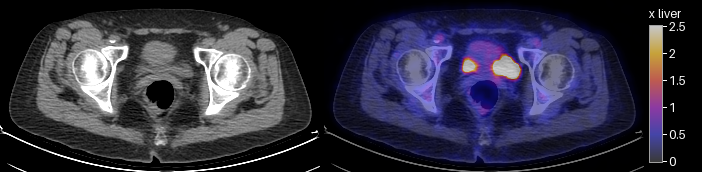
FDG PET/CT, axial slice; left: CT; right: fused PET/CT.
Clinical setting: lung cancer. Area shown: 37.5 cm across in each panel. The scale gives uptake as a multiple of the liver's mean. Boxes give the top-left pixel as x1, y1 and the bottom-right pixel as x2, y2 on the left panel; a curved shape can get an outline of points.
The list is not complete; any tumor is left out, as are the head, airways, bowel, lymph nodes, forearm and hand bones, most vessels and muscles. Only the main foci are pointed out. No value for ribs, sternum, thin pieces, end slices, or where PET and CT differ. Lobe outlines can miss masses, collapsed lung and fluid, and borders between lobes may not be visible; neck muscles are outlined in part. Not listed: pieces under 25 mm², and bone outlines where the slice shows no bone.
Pelvic level.
On this slice:
Urinary bladder: x1=164 y1=64 x2=190 y2=75 and x1=138 y1=65 x2=149 y2=72; peak over 2.5 x liver, where the scale ends
Left external iliac or femoral artery: x1=208 y1=38 x2=214 y2=44
Right external iliac or femoral artery: x1=109 y1=35 x2=116 y2=42
Left external iliac or femoral vein: x1=202 y1=39 x2=209 y2=46
Left gluteus maximus: outline 276,97 282,101 282,111 280,117 271,124 226,137 185,144 176,142 177,135 182,131 231,119 257,109; mean uptake 0.2 times the liver's
Right gluteus maximus: outline 43,85 61,100 96,119 137,132 139,140 132,142 100,134 47,115 38,103 38,92; mean uptake 0.2 times the liver's
Right gluteus medius: x1=43 y1=49 x2=56 y2=87; mean uptake 0.3 times the liver's
Left gluteus minimus: x1=257 y1=68 x2=262 y2=83
Right gluteus minimus: x1=54 y1=53 x2=67 y2=83
Left iliopsoas: x1=215 y1=32 x2=246 y2=51; mean uptake 0.3 times the liver's
Right iliopsoas: x1=78 y1=25 x2=104 y2=45; mean uptake 0.3 times the liver's
Left acetabulum, superior pubic ramus and ischium: outline 197,47 221,52 211,66 210,75 219,84 233,89 237,94 213,114 206,114 210,91 205,68 195,57 194,49; mean uptake 0.5 times the liver's
Right hip bone around the acetabulum: outline 110,46 126,46 127,52 115,67 109,91 112,108 109,112 100,108 83,90 83,86 95,83 105,75 108,66 100,51; mean uptake 0.6 times the liver's
Coccyx or lowest sacrum: x1=157 y1=140 x2=162 y2=143
Left femur: x1=215 y1=53 x2=251 y2=92; mean uptake 0.1 times the liver's
Right femur: x1=71 y1=49 x2=107 y2=86; mean uptake 0.2 times the liver's